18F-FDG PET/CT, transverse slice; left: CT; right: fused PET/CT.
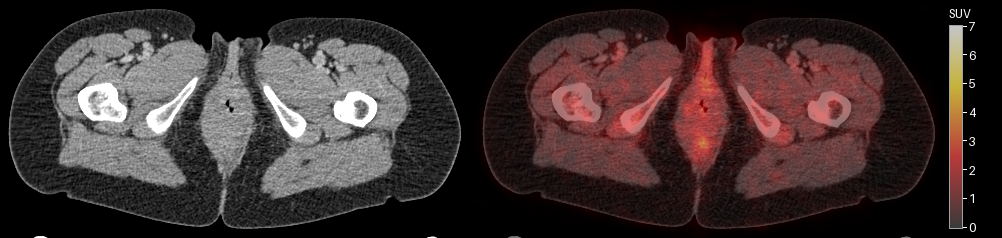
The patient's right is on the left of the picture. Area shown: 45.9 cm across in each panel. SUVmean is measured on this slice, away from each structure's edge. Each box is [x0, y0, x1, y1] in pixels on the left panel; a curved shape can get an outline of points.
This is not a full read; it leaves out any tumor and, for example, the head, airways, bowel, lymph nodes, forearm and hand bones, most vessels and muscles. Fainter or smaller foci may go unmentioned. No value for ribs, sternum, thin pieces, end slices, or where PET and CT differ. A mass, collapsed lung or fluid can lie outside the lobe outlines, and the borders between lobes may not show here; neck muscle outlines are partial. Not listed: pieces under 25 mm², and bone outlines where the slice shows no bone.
Pelvis.
Outlined structures:
Left gluteus maximus: [266, 135, 387, 194]; SUVmean 0.7
Right gluteus maximus: [68, 124, 179, 182]; SUVmean 0.8
Left inferior pubic (ischiopubic) ramus and ischium: outline 263,84 270,87 280,103 304,120 301,136 291,136 283,128 279,115 263,91; SUVmean 1.9
Right inferior pubic (ischiopubic) ramus and ischium: outline 193,78 196,78 195,86 182,101 169,126 161,133 151,130 146,122 149,112 178,97; SUVmean 2.1
Left femur: [335, 91, 376, 126]; SUVmean 1.4
Right femur: [78, 83, 125, 121]; SUVmean 1.5